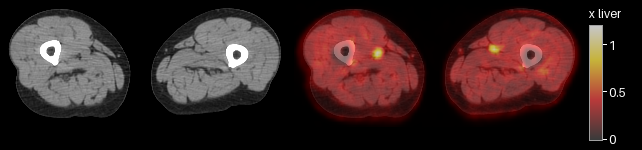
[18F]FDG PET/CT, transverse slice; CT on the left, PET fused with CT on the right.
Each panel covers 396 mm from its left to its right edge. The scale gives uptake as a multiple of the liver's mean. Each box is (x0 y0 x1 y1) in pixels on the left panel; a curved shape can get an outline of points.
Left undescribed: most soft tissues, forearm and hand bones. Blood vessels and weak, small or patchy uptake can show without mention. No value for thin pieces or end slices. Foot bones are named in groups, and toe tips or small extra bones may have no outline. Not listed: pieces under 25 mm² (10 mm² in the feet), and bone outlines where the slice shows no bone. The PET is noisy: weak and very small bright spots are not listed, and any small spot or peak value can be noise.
The slice passes through the thighs.
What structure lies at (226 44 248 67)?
Left femur, mean uptake 0.2 times the liver's.
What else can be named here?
Right femur: (40 40 60 65); mean uptake 0.2 times the liver's